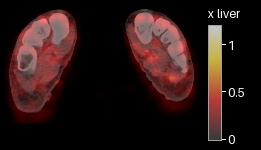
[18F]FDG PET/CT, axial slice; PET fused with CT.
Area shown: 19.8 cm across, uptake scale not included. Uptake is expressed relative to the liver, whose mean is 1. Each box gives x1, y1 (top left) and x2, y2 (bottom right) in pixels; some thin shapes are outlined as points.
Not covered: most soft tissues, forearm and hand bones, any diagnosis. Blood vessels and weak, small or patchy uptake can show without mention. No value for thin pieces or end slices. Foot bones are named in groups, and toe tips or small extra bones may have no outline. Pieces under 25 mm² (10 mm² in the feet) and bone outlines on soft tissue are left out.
Ankle or foot level.
On this slice:
Left metatarsal bones: x1=134 y1=12 x2=186 y2=71; mean uptake 0.1 times the liver's
Right tarsal and metatarsal bones: x1=17 y1=13 x2=68 y2=72; mean uptake 0.1 times the liver's